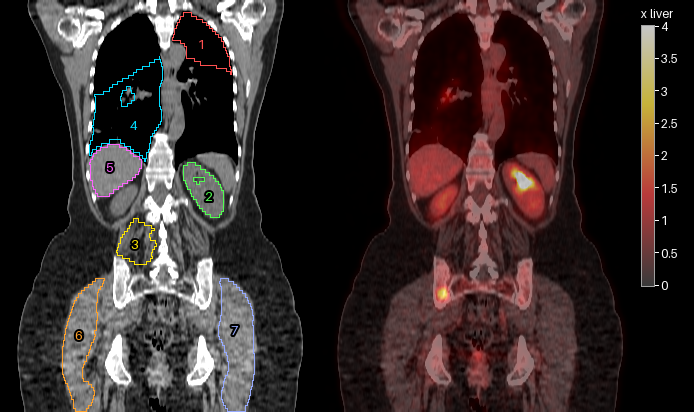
[18F]FDG PET/CT, coronal reformat; left: CT; right: fused PET/CT.
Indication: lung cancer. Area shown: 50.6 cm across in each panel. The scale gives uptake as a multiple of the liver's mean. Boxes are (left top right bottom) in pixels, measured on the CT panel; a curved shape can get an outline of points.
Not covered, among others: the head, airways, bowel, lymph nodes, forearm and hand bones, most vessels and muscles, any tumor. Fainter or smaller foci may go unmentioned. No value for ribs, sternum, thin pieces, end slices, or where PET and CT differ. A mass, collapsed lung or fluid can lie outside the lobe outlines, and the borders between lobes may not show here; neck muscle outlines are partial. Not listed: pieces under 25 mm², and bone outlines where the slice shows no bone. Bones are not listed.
The plane lies in the back part of the trunk.
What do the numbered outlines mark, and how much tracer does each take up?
1: left upper lobe, mean uptake 0.2 times the liver's
2: left kidney, mean uptake 1.8 times the liver's
3: right deep back muscles, mean uptake 0.2 times the liver's
4: right lower lobe, mean uptake 0.4 times the liver's
5: liver, mean uptake on this slice 1.1 times the whole liver's mean
6: right gluteus maximus, mean uptake 0.3 times the liver's
7: left gluteus maximus, mean uptake 0.3 times the liver's
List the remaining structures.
Right kidney: (110 184 136 214)
Left lower lobe: (174 59 237 168) and (177 69 191 80); mean uptake 0.3 times the liver's
Right upper lobe: (94 12 159 93); mean uptake 0.2 times the liver's
Spleen: (197 153 234 193); mean uptake 0.8 times the liver's
Aorta: (169 100 184 139) and (170 44 185 68); mean uptake 0.7 times the liver's
Left deep back muscles: (170 209 207 261); mean uptake 0.3 times the liver's
Right gluteus medius: (103 272 112 317)
Right psoas: (139 181 144 199)
Increased uptake in or close to the left kidney lies at (191 169 215 193); peak above 4 times the liver's mean, the top of the scale.
A focus of increased uptake lies in the right ilium, at (117 287 127 299); peak uptake 3.2 times the liver's mean. A focus of increased uptake lies in the chest, right of the midline, at (124 94 130 99); peak uptake 1.5 times the liver's mean.